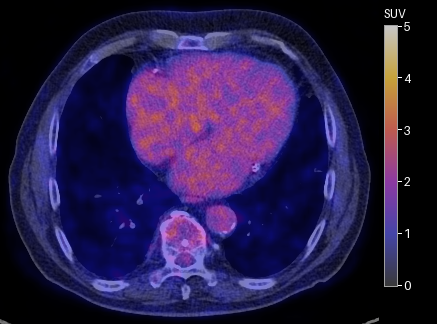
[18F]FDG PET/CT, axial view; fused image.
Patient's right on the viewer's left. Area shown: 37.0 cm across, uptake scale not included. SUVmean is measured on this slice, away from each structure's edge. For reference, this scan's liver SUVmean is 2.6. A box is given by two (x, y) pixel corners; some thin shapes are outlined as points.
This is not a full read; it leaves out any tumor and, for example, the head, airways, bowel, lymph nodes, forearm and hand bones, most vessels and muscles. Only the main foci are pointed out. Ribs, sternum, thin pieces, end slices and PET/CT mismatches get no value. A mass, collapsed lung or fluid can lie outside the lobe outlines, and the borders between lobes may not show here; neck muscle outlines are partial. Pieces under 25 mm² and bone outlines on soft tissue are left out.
The slice passes through the chest.
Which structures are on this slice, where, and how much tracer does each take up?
Left lower lobe (224, 161)-(326, 275): SUVmean 0.6, well below the liver. Right lower lobe, (56, 155)-(179, 277), SUVmean 0.7, well below the liver. Right middle lobe (58, 56)-(140, 164): SUVmean 0.5, well below the liver. The left upper lobe is at (280, 98)-(326, 164), SUVmean 0.5, well below the liver. Myocardium, outline (261, 64) (277, 65) (288, 73) (296, 87) (297, 106) (291, 131) (279, 151) (263, 163) (255, 164) (250, 161) (277, 134) (286, 114) (284, 82) (271, 72) (256, 75) (234, 103) (215, 118) (212, 127) (207, 123) (207, 113) (238, 76), SUVmean 1.7, below the liver. Left atrium, (170, 133)-(248, 192), SUVmean 2.2, below the liver. The right atrium is at (127, 70)-(205, 158), SUVmean 2.3, similar to the liver. Left ventricle, (213, 73)-(286, 161), SUVmean 2.1, below the liver. Right ventricle, (167, 53)-(262, 117), SUVmean 2.1, below the liver. Aorta (206, 205)-(235, 234): SUVmean 1.9, below the liver. The left deep back muscles are at (192, 281)-(242, 300), SUVmean 0.7. Right deep back muscles, (130, 281)-(179, 300), SUVmean 0.7. The sternum is at (179, 36)-(212, 49). Vertebrae (parts of two levels), (149, 210)-(215, 286) and (181, 284)-(189, 298), SUVmean 1.7. The right ribs are at (50, 116)-(57, 154) and (50, 179)-(60, 209) and (56, 228)-(72, 261) and (93, 281)-(128, 291). Left ribs at (324, 108)-(334, 146) and (324, 170)-(334, 200) and (303, 221)-(323, 260) and (238, 279)-(274, 288).